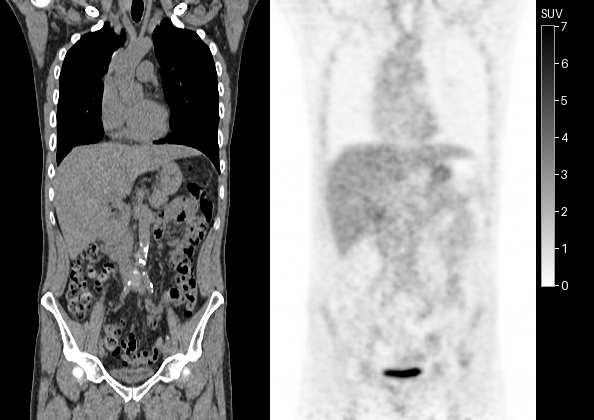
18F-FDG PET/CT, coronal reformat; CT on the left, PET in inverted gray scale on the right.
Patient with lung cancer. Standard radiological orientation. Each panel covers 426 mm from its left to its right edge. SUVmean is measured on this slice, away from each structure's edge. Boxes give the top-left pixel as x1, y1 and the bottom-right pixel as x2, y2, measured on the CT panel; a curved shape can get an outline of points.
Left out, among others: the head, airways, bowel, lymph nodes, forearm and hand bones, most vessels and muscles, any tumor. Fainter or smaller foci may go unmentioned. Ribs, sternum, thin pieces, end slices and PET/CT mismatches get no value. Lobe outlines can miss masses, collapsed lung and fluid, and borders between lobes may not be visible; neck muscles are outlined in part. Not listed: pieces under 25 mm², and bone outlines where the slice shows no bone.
The plane lies in the middle of the trunk.
| Structure | Location | Uptake |
|---|---|---|
| urinary bladder | x1=110 y1=369 x2=153 y2=381 | peak over SUV 7, where the scale ends |
| liver | x1=54 y1=142 x2=193 y2=260 | SUVmean about 2.4 |
| left lower lobe | outline 206,118 217,120 218,171 212,159 194,145 177,143 176,141 154,141 163,141 171,133 180,131 189,124 | SUVmean about 0.4 |
| right lower lobe | x1=57 y1=79 x2=102 y2=162 and x1=99 y1=82 x2=101 y2=108 | SUVmean about 0.4 |
| right middle lobe | x1=98 y1=82 x2=98 y2=110 and x1=59 y1=82 x2=63 y2=89 | - |
| left upper lobe | x1=153 y1=19 x2=218 y2=132 | SUVmean about 0.4 |
| right upper lobe | x1=59 y1=22 x2=124 y2=83 | SUVmean about 0.5 |
| pancreas | x1=111 y1=208 x2=128 y2=235 and x1=151 y1=189 x2=166 y2=207 | SUVmean about 2.1 |
| stomach | x1=160 y1=161 x2=181 y2=194 | SUVmean about 2.8 |
| right thyroid lobe | x1=123 y1=0 x2=130 y2=10 | - |
| myocardium | outline 147,99 152,99 164,105 169,114 169,130 157,140 141,141 134,138 130,132 128,123 130,111 134,128 143,137 154,137 161,133 164,128 162,112 152,104 149,104 | SUVmean about 1.4 |
| right atrium | x1=99 y1=84 x2=128 y2=134 | SUVmean about 1.5 |
| left ventricle | x1=130 y1=99 x2=163 y2=136 | SUVmean about 1.8 |
| right ventricle | x1=117 y1=127 x2=131 y2=136 | - |
| aorta | x1=116 y1=39 x2=152 y2=102 and x1=138 y1=204 x2=148 y2=261 | SUVmean about 1.9 |
| left iliac artery | x1=143 y1=272 x2=152 y2=293 and x1=165 y1=334 x2=169 y2=342 | - |
| right iliac artery | x1=120 y1=283 x2=130 y2=299 | - |
| right external iliac artery | x1=99 y1=337 x2=101 y2=346 | - |
| left external iliac vein | x1=162 y1=341 x2=169 y2=355 | - |
| left iliac vein | x1=137 y1=285 x2=145 y2=293 | - |
| left common iliac vein | x1=135 y1=276 x2=139 y2=280 | - |
| right external iliac vein | x1=98 y1=347 x2=103 y2=357 | - |
| inferior vena cava | x1=120 y1=229 x2=131 y2=261 and x1=120 y1=193 x2=124 y2=196 | - |
| pulmonary artery | x1=135 y1=62 x2=152 y2=81 | SUVmean about 1.9 |
| left gluteus medius | x1=210 y1=309 x2=222 y2=357 | SUVmean about 0.7 |
| right gluteus medius | x1=41 y1=322 x2=49 y2=361 | SUVmean about 0.7 |
| left gluteus minimus | x1=203 y1=319 x2=214 y2=365 | SUVmean about 0.8 |
| right gluteus minimus | x1=48 y1=313 x2=59 y2=361 | SUVmean about 0.7 |
| left iliopsoas | x1=168 y1=300 x2=207 y2=351 and x1=185 y1=377 x2=202 y2=398 | SUVmean about 0.8 |
| right iliopsoas | x1=59 y1=302 x2=101 y2=353 and x1=59 y1=381 x2=78 y2=400 | SUVmean about 0.9 |
| left ilium, acetabulum and pubic bone | outline 214,291 221,294 222,303 214,308 206,319 199,343 200,353 197,359 186,357 178,371 177,378 169,381 154,381 147,391 138,400 135,400 133,398 133,388 141,386 148,381 160,368 165,358 177,352 186,353 196,326 202,320 209,305 210,296 | SUVmean about 1.3 |
| right ilium, acetabulum and pubic bone | outline 48,291 51,292 56,308 70,335 73,337 78,350 95,356 109,377 121,386 129,388 130,398 128,400 124,400 108,381 88,380 87,373 83,367 81,368 75,361 65,357 59,322 55,315 41,303 43,294 | SUVmean about 1.3 |
| left clavicle | x1=173 y1=4 x2=185 y2=14 | SUVmean about 0.7 |
| right clavicle | x1=86 y1=6 x2=97 y2=16 | SUVmean about 0.7 |
| left femur | x1=182 y1=366 x2=189 y2=376 | - |
| right femur | x1=72 y1=366 x2=83 y2=378 | - |
| right humerus | x1=31 y1=0 x2=49 y2=6 | - |
| right ribs | x1=92 y1=21 x2=101 y2=31 and x1=71 y1=34 x2=79 y2=42 and x1=59 y1=49 x2=65 y2=59 and x1=54 y1=67 x2=58 y2=78 and x1=53 y1=90 x2=58 y2=102 and x1=50 y1=112 x2=55 y2=125 and x1=49 y1=133 x2=55 y2=149 and x1=48 y1=165 x2=53 y2=175 and x1=49 y1=187 x2=52 y2=200 and x1=50 y1=212 x2=54 y2=222 | - |
| left ribs | x1=171 y1=17 x2=183 y2=27 and x1=196 y1=30 x2=204 y2=38 and x1=210 y1=43 x2=216 y2=53 and x1=215 y1=62 x2=220 y2=76 and x1=218 y1=82 x2=222 y2=95 and x1=219 y1=103 x2=223 y2=117 and x1=217 y1=129 x2=222 y2=145 and x1=220 y1=159 x2=224 y2=171 and x1=220 y1=186 x2=222 y2=196 and x1=214 y1=217 x2=219 y2=228 | - |